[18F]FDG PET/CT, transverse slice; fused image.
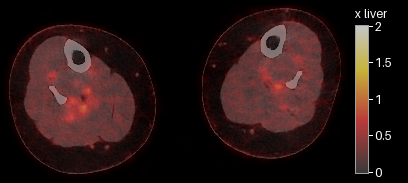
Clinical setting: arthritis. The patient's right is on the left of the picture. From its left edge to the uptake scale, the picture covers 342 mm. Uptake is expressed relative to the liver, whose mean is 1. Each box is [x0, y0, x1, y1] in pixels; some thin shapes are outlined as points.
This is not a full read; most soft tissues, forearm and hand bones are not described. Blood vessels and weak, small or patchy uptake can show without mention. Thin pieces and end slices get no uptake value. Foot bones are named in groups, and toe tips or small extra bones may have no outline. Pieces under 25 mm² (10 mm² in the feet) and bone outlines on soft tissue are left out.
Lower legs.
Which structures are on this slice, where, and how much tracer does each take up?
[{"structure": "left fibula", "location": "[286, 71, 301, 89]"}, {"structure": "right fibula", "location": "[50, 87, 66, 104]"}, {"structure": "left tibia", "location": "[260, 24, 285, 58]", "uptake": "mean uptake 0.1 times the liver's"}, {"structure": "right tibia", "location": "[64, 39, 90, 73]", "uptake": "mean uptake 0.1 times the liver's"}]